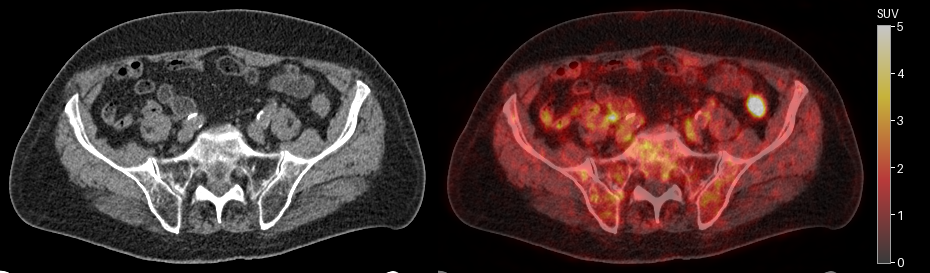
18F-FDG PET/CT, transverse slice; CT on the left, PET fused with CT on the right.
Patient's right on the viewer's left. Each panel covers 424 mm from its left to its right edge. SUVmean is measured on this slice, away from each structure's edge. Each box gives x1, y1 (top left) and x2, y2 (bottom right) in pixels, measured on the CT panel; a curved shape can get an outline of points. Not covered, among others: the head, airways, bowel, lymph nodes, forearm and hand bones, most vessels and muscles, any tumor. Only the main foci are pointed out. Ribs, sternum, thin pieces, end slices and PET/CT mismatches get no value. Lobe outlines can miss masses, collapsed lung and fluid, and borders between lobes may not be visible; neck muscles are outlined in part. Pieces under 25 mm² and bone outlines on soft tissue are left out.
The slice passes through the pelvis.
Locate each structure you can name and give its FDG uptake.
Anatomy and uptake:
- Left iliac artery: x1=258 y1=103 x2=275 y2=124
- Right iliac artery: x1=182 y1=112 x2=201 y2=127
- Left iliac vein: x1=248 y1=125 x2=264 y2=142
- Right iliac vein: x1=176 y1=126 x2=192 y2=142
- Left deep back muscles: x1=225 y1=206 x2=254 y2=231; SUVmean 0.7
- Right deep back muscles: x1=185 y1=203 x2=212 y2=231; SUVmean 1.0
- Left gluteus maximus: x1=282 y1=179 x2=366 y2=228; SUVmean 0.8
- Right gluteus maximus: x1=87 y1=194 x2=154 y2=228; SUVmean 0.8
- Left gluteus medius: outline 372,108 380,112 383,120 377,164 366,171 339,174 303,190 299,188 305,175 348,146 361,133 365,115; SUVmean 1.1
- Right gluteus medius: outline 61,132 91,159 134,183 141,191 141,198 127,198 71,178 56,150 56,135; SUVmean 1.1
- Left gluteus minimus: x1=359 y1=112 x2=364 y2=128
- Left iliopsoas: outline 349,91 354,94 354,99 348,122 337,138 324,147 296,153 290,148 292,140 278,136 270,125 273,112 283,108 289,109 300,123 295,139 307,129 323,132 335,116 342,97; SUVmean 1.1
- Right iliacus: outline 88,120 94,125 98,138 113,148 137,143 149,149 149,154 134,164 116,161 90,138; SUVmean 1.3
- Right psoas: x1=141 y1=112 x2=171 y2=141; SUVmean 1.9
- Left ilium: outline 358,82 368,86 369,91 358,108 355,127 349,138 301,175 289,204 277,221 262,228 259,224 259,197 276,178 285,152 306,159 331,145 349,122; SUVmean 1.9
- Right ilium: outline 75,94 87,138 102,154 124,166 143,165 151,159 155,174 180,199 177,233 162,225 148,205 141,186 131,176 98,158 79,142 65,111 65,105; SUVmean 1.9
- Sacrum: x1=153 y1=129 x2=283 y2=199 and outline 233,185 240,186 243,201 228,199 221,208 218,219 214,202 196,199 195,192 199,186 203,186 218,199; SUVmean 1.9
There is also increased uptake at x1=310 y1=98 x2=325 y2=115 (peak above SUV 5, the top of the scale), outside the named organs.